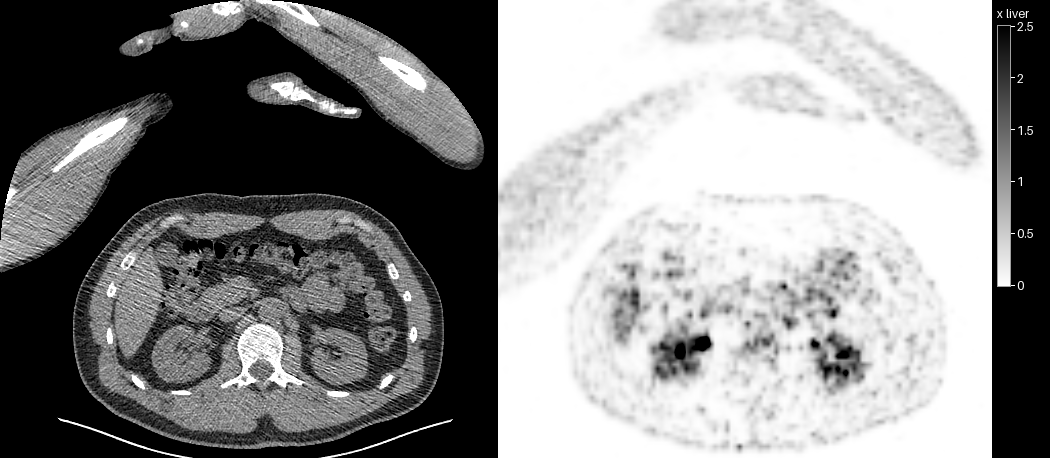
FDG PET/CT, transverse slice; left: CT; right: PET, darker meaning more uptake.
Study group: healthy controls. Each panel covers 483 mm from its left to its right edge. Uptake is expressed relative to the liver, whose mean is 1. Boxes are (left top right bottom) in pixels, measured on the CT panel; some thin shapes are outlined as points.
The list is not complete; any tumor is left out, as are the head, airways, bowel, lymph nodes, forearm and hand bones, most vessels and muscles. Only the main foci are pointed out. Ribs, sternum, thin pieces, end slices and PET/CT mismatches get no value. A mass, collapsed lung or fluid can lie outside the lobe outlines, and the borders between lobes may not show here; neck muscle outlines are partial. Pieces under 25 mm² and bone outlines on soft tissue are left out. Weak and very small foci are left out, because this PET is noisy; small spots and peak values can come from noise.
Abdomen.
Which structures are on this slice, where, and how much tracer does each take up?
Gallbladder (153 240 178 267): mean uptake 0.6 times the liver's. Left kidney (310 328 367 384): mean uptake 1.5 times the liver's. Right kidney (152 325 211 382): mean uptake 1.4 times the liver's. Liver, (113 248 163 361), here 0.7 times the whole liver's mean. The pancreas is at (204 276 251 307), mean uptake 0.5 times the liver's. Aorta, (258 302 278 322), mean uptake 0.5 times the liver's. Inferior vena cava (218 308 241 321): mean uptake 0.5 times the liver's. The left deep back muscles are at (269 385 357 428), mean uptake 0.1 times the liver's. Right deep back muscles (171 389 259 430): mean uptake 0.1 times the liver's. The left psoas is at (284 334 299 368), mean uptake 0.2 times the liver's. Right psoas (221 341 237 374): mean uptake 0.2 times the liver's. The vertebra is at (223 324 302 387), mean uptake 0.8 times the liver's. The right ribs are at (121 254 134 268) and (107 283 116 296) and (107 328 111 342) and (132 375 143 388) and (172 391 190 394). Left ribs: (388 264 397 277) and (403 291 410 300) and (411 328 416 340) and (380 375 391 387) and (328 391 348 396).
Increased uptake in or close to the left kidney lies at (324 366 334 376), (337 365 350 376) and (338 347 354 358); brightest of these: peak above 2.5 times the liver's mean, the top of the scale. On PET there is increased uptake at (163 344 172 349), (176 342 187 359) and (190 336 212 354), in or next to the right kidney (brightest of these: peak above 2.5 times the liver's mean, the top of the scale).